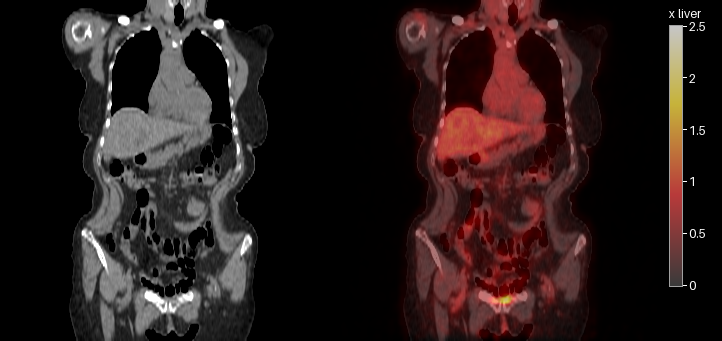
18F-FDG PET/CT, coronal slice; left: CT; right: fused PET/CT.
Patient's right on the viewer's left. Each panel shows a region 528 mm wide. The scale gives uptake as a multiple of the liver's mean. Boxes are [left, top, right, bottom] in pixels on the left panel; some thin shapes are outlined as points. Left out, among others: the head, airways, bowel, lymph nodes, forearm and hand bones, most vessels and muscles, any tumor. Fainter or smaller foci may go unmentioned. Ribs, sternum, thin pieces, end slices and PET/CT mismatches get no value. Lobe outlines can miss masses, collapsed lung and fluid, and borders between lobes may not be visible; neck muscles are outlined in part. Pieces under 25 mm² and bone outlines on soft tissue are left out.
The plane lies in the front part of the trunk.
The liver is at [103, 106, 193, 162], here 1.0 times the whole liver's mean. Left lower lobe: [222, 119, 230, 124]. Right lower lobe: [127, 100, 147, 112]. Right middle lobe, [111, 69, 156, 112], mean uptake 0.2 times the liver's. The left upper lobe is at [183, 31, 230, 121], mean uptake 0.2 times the liver's. Right upper lobe [113, 28, 160, 71]: mean uptake 0.2 times the liver's. Pancreas at [155, 144, 183, 165]. Stomach [183, 125, 211, 149] and [144, 153, 157, 168]: mean uptake 0.6 times the liver's. The left thyroid lobe is at [183, 6, 191, 24]. The right thyroid lobe is at [164, 3, 173, 24]. Myocardium: outline 186,84 194,84 195,88 202,88 203,91 207,91 209,94 212,100 212,108 207,121 201,121 200,124 198,121 189,121 180,112 176,97 177,94 184,93. Right atrium, [147, 75, 169, 115], mean uptake 0.7 times the liver's. The left ventricle is at [185, 91, 207, 118] and [179, 91, 183, 93], mean uptake 0.7 times the liver's. Right ventricle [164, 94, 185, 118]: mean uptake 0.6 times the liver's. The aorta is at [160, 47, 181, 90], mean uptake 0.7 times the liver's. Left external iliac or femoral artery: [210, 275, 219, 296]. The right external iliac or femoral artery is at [126, 269, 130, 277]. Right femoral artery: [119, 297, 122, 306]. Left external iliac or femoral vein at [208, 285, 212, 296]. Right external iliac or femoral vein at [125, 275, 132, 299]. Main pulmonary artery [178, 66, 193, 83]: mean uptake 0.7 times the liver's. Right gluteus medius at [84, 253, 89, 268]. Right gluteus minimus at [87, 241, 98, 271]. The left iliopsoas is at [221, 250, 240, 287], mean uptake 0.2 times the liver's. Right iliopsoas [100, 247, 125, 302]: mean uptake 0.4 times the liver's. Left pubic bone at outline 188,291 191,291 191,299 184,299 183,302 179,303 179,306 176,307 174,312 169,312 169,303 171,300 176,300 177,297 184,297. The left ilium is at [241, 235, 251, 252]. Right ilium: outline 84,228 86,228 87,232 91,232 92,237 102,250 106,268 99,259 97,250 91,241 87,240 87,238 83,237 81,234. The right pubic bone is at [144, 291, 166, 312], mean uptake 0.7 times the liver's. Left clavicle at [214, 22, 223, 27]. Right clavicle: [120, 19, 127, 24]. The right humerus is at [72, 22, 90, 43], mean uptake 0.2 times the liver's. The right ribs are at [142, 22, 149, 30] and [128, 31, 132, 40] and [116, 47, 119, 52] and [110, 63, 113, 71] and [109, 84, 110, 93] and [108, 100, 110, 108] and [106, 119, 108, 127] and [100, 138, 103, 146] and [97, 156, 99, 162]. Left ribs at [202, 28, 207, 37] and [216, 44, 220, 49] and [225, 59, 228, 65] and [228, 78, 230, 87] and [230, 97, 232, 105] and [231, 113, 234, 121] and [233, 128, 237, 134] and [237, 144, 239, 152].
Further areas of uptake in the abdomen or pelvis: [171, 297, 173, 299]; peak uptake 2.0 times the liver's mean.